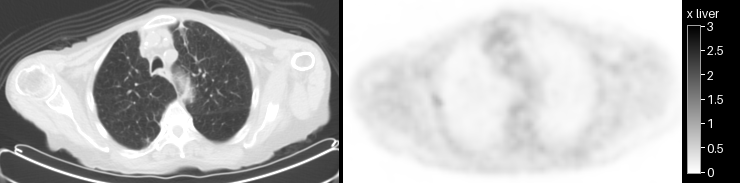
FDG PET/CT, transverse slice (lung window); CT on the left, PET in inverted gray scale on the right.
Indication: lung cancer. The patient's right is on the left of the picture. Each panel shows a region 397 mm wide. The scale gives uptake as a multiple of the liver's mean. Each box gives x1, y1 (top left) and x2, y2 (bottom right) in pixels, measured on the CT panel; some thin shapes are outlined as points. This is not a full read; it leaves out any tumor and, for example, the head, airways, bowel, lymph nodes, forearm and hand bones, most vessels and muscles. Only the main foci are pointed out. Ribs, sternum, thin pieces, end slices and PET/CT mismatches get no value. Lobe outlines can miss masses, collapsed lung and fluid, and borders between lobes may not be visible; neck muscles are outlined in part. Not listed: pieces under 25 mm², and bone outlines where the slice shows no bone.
Chest.
Structures:
Lower lobe of the left lung: x1=191 y1=107 x2=249 y2=143; about 0.1 x liver
Upper lobe of the left lung: x1=169 y1=20 x2=252 y2=114; about 0.1 x liver
Upper lobe of the right lung: x1=93 y1=31 x2=176 y2=150; about 0.1 x liver
Left paraspinal muscles: x1=185 y1=142 x2=205 y2=157; about 0.5 x liver
Right paraspinal muscles: x1=156 y1=144 x2=177 y2=158; about 0.5 x liver
Left humerus: x1=291 y1=52 x2=314 y2=70; about 0.4 x liver
Right humerus: x1=15 y1=65 x2=55 y2=98; about 0.3 x liver
Left scapula: outline 270,103 277,105 274,117 265,123 263,130 257,132 255,142 251,146 245,147 243,145 244,142 249,143 255,131 262,124
Right scapula: outline 56,86 59,86 67,100 80,129 99,146 107,147 107,150 96,147 77,130 70,116 47,103 47,98; about 0.5 x liver
Sternum: x1=144 y1=15 x2=174 y2=28
Vertebrae (parts of two levels): x1=164 y1=103 x2=187 y2=124 and outline 180,122 185,122 188,130 196,135 197,139 190,139 184,143 168,142 157,149 169,125 and x1=176 y1=142 x2=183 y2=157
Right ribs: x1=94 y1=50 x2=107 y2=70 and x1=88 y1=95 x2=93 y2=110 and outline 163,122 165,129 162,137 150,151 135,157 128,157 123,154 123,151 145,151 159,136 and x1=97 y1=124 x2=107 y2=137
Left ribs: x1=252 y1=89 x2=257 y2=107 and x1=189 y1=119 x2=195 y2=131 and x1=232 y1=125 x2=247 y2=143